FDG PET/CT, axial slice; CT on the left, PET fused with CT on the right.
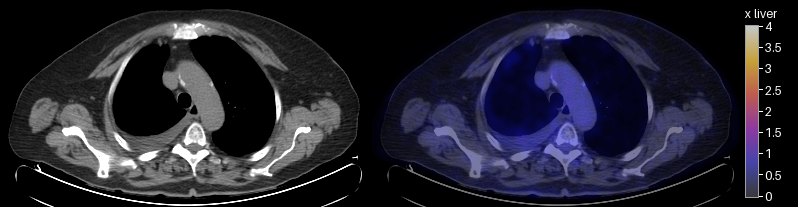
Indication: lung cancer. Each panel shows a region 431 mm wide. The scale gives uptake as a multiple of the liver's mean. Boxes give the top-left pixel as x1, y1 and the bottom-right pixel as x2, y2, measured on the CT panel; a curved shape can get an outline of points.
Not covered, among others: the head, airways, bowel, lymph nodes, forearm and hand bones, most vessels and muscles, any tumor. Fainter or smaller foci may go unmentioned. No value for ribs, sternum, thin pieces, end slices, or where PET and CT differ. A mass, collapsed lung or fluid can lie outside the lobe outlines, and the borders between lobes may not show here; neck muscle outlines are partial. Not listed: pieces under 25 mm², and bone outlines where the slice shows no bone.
Thoracic level.
[{"structure": "lower lobe of the left lung", "location": "x1=212 y1=132 x2=260 y2=154"}, {"structure": "upper lobe of the left lung", "location": "x1=193 y1=36 x2=274 y2=145", "uptake": "about 0.2 x liver"}, {"structure": "upper lobe of the right lung", "location": "x1=114 y1=46 x2=185 y2=136", "uptake": "about 0.4 x liver"}, {"structure": "aorta", "location": "x1=179 y1=62 x2=224 y2=130", "uptake": "about 0.8 x liver"}, {"structure": "left paraspinal muscles", "location": "x1=197 y1=159 x2=221 y2=176", "uptake": "about 0.4 x liver"}, {"structure": "right paraspinal muscles", "location": "x1=158 y1=157 x2=189 y2=176", "uptake": "about 0.4 x liver"}, {"structure": "left scapula", "location": "outline 300,127 308,127 309,130 296,135 292,148 269,167 269,175 251,172 252,169 267,166 287,150 292,145 296,130"}, {"structure": "right scapula", "location": "outline 72,125 79,127 89,143 97,149 102,152 109,150 118,157 116,160 124,157 131,159 134,164 110,165 107,175 100,176 99,162 82,139 76,134 63,133 65,127"}, {"structure": "sternum", "location": "x1=174 y1=24 x2=198 y2=39"}, {"structure": "vertebra", "location": "x1=184 y1=123 x2=205 y2=145 and outline 180,149 184,149 193,155 205,150 208,154 195,164 194,172 190,163 177,153", "uptake": "about 0.6 x liver"}, {"structure": "right ribs", "location": "x1=109 y1=57 x2=129 y2=98 and x1=115 y1=134 x2=129 y2=150 and x1=140 y1=151 x2=157 y2=160"}, {"structure": "left ribs", "location": "x1=275 y1=92 x2=280 y2=120 and x1=250 y1=146 x2=269 y2=160"}]